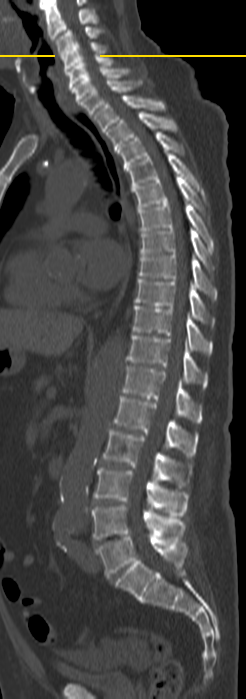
Sagittal CT along the spine; the yellow line, broken over the vertebra, marks the level of the next picture.
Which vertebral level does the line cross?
The line crosses the C4 vertebral body.
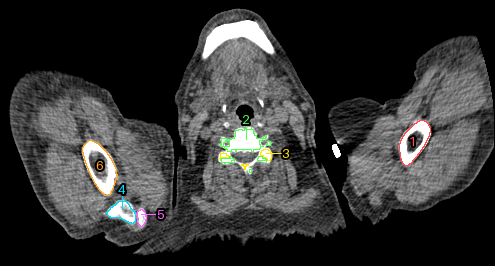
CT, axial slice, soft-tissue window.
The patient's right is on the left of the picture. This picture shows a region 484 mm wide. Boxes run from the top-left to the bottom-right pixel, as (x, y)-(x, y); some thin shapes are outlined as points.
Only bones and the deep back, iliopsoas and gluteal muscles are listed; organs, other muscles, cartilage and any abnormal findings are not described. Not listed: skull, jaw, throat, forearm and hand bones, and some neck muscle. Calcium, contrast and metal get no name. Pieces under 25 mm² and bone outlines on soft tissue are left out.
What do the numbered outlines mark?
1: left humerus
2: C4 vertebra
3: C5 vertebra
4: right scapula
5: right clavicle
6: right humerus